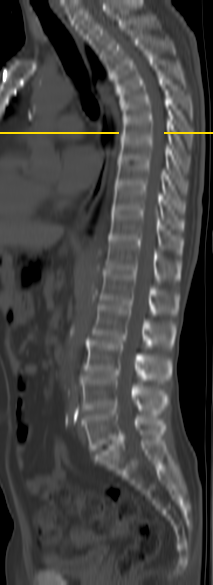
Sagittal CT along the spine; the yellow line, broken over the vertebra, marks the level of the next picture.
The slice is at T7.
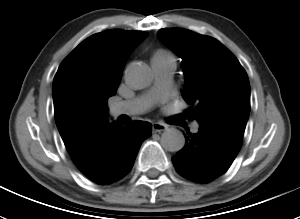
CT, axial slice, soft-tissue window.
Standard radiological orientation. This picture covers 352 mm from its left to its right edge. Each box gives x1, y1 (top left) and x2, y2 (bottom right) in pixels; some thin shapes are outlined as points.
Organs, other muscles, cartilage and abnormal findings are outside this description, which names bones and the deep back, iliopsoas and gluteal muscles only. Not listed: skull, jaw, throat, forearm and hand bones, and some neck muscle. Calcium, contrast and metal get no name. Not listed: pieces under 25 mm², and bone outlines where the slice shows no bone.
Structures:
- Part of T6: x1=151 y1=189 x2=155 y2=202
- T7 vertebra: x1=139 y1=142 x2=167 y2=171 and x1=132 y1=176 x2=170 y2=188
- Left 4th rib: x1=240 y1=58 x2=251 y2=75
- Left 5th rib: x1=251 y1=92 x2=256 y2=110
- Left 6th rib: x1=244 y1=123 x2=251 y2=143
- Left 7th rib: x1=224 y1=158 x2=241 y2=181
- Right 3rd rib: x1=76 y1=34 x2=88 y2=44
- Right 4th rib: x1=47 y1=66 x2=56 y2=81
- Right 5th rib: x1=46 y1=99 x2=53 y2=122
- Right 6th rib: x1=54 y1=135 x2=64 y2=159
- Right 7th rib: x1=73 y1=174 x2=97 y2=190
- Sternum: x1=138 y1=16 x2=161 y2=30
- Left scapula: outline 273,124 275,130 269,143 266,146 260,147 249,163 242,165 252,155 254,149 260,144
- Right scapula: outline 29,118 38,128 38,136 42,145 56,155 59,161 55,161 49,157 40,142 32,137 27,125 27,119
- Left deep back muscles: x1=158 y1=186 x2=189 y2=199
- Right deep back muscles: x1=121 y1=186 x2=149 y2=200